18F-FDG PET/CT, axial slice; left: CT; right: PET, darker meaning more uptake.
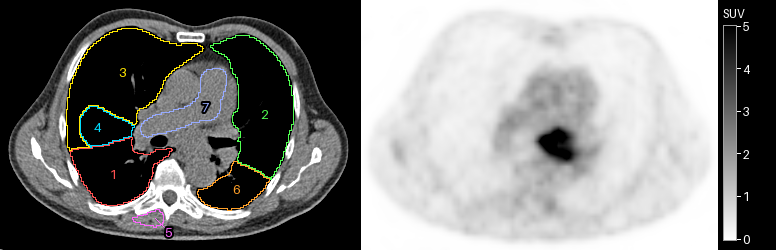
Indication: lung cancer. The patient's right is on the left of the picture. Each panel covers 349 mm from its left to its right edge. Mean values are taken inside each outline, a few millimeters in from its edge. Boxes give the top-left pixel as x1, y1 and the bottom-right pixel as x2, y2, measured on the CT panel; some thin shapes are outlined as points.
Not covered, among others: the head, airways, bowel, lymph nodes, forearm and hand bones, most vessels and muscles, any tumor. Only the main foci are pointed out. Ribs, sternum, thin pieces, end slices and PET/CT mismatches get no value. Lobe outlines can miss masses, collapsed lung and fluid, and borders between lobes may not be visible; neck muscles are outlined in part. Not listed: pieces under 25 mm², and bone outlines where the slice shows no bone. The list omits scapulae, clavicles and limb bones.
The slice passes through the chest.
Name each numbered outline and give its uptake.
1: right lower lobe, SUVmean 0.6
2: left upper lobe, SUVmean 0.4
3: right upper lobe, SUVmean 0.3
4: right middle lobe
5: right deep back muscles, SUVmean 0.9
6: left lower lobe, SUVmean 0.6
7: pulmonary artery, SUVmean 1.7
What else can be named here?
Aorta: x1=186 y1=157 x2=216 y2=187 and x1=166 y1=69 x2=196 y2=100; SUVmean 1.7
Left deep back muscles: x1=172 y1=212 x2=205 y2=227; SUVmean 0.9
Sternum: x1=176 y1=32 x2=204 y2=42
Vertebrae (parts of two levels): x1=156 y1=160 x2=183 y2=181 and outline 159,186 181,188 183,198 197,209 200,218 178,207 155,207 144,213 136,213 139,206 155,198 and x1=164 y1=209 x2=172 y2=218
Right ribs: x1=67 y1=48 x2=86 y2=80 and x1=60 y1=115 x2=65 y2=139 and x1=69 y1=163 x2=77 y2=185 and outline 151,183 154,194 132,210 106,214 90,208 89,203 119,206 131,202 143,195
Left ribs: x1=294 y1=88 x2=299 y2=116 and x1=286 y1=140 x2=293 y2=157 and x1=266 y1=174 x2=279 y2=196 and outline 188,186 192,195 210,208 248,213 240,217 217,217 203,213 185,197 184,193
A focus of increased uptake lies in the chest, left of the midline, next to the aorta, at x1=175 y1=135 x2=218 y2=160; peak above SUV 5, the top of the scale.